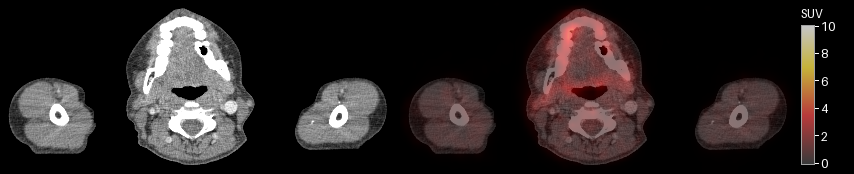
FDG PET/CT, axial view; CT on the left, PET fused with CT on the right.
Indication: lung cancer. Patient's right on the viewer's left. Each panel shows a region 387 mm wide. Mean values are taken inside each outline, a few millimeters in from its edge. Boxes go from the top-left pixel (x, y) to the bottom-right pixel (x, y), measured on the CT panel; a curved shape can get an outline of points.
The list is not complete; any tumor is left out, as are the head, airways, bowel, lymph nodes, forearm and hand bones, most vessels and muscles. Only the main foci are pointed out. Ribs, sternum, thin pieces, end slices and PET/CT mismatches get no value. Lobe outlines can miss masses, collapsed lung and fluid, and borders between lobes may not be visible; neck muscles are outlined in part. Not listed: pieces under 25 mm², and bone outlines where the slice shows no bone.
Level of the upper cervical spine.
[{"structure": "left humerus", "location": "(329, 105) to (347, 127)", "uptake": "SUVmean about 0.5"}, {"structure": "right humerus", "location": "(50, 103) to (68, 125)", "uptake": "SUVmean about 0.6"}, {"structure": "cervical vertebrae (parts of two levels)", "location": "(185, 100) to (198, 107) and (168, 108) to (215, 139)"}]
There is a focus of increased uptake at the level of the upper neck, over 4 cm in front of the spine (peak SUV 4.0 in this picture), at (163, 24) to (179, 50). A focus of increased uptake lies at the level of the upper neck, near the midline, in front of the spine, at (196, 80) to (203, 85); peak SUV 3.0 in this picture. Focal uptake at the level of the upper neck, right of the midline, in front of the spine, at (163, 85) to (175, 92): peak SUV 3.0 in this picture. There is a focus of increased uptake at the level of the upper neck, over 4 cm in front of the spine, near the midline (peak SUV 2.9 in this picture), at (197, 27) to (202, 34).